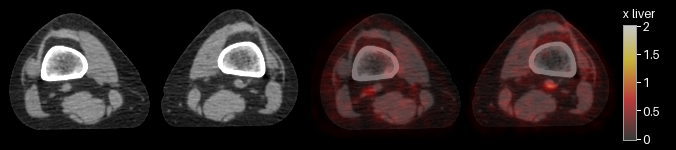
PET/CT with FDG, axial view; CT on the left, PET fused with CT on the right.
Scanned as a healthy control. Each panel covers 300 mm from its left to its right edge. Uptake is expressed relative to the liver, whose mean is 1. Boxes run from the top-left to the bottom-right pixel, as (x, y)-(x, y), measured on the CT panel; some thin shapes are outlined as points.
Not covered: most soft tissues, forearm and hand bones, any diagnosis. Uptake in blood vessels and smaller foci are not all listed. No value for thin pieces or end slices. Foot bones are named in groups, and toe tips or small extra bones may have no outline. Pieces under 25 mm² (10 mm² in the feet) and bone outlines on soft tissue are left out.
Thighs.
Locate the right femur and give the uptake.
At (41, 46)-(87, 80); mean uptake 0.1 times the liver's.
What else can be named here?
Left femur: (218, 42)-(264, 76); mean uptake 0.1 times the liver's